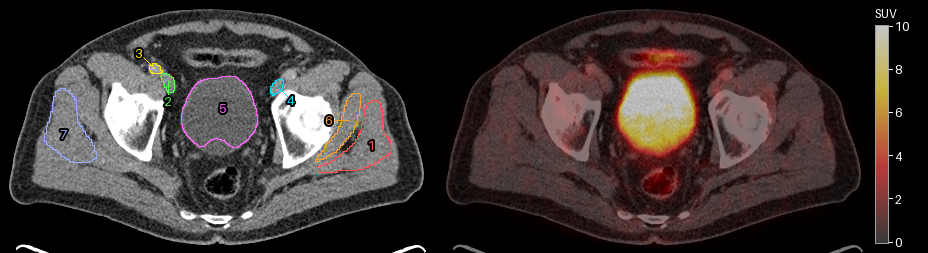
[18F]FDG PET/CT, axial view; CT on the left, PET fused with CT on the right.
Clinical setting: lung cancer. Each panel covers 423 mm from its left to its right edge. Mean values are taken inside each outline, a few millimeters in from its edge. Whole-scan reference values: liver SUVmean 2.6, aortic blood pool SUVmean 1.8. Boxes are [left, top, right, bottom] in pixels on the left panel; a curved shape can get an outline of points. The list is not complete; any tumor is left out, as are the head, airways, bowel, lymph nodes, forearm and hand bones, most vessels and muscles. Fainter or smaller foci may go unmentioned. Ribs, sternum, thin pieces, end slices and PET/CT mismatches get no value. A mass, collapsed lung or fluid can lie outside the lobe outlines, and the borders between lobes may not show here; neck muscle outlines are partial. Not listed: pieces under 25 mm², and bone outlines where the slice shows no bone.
Pelvic level.
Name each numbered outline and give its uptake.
1: left gluteus medius, SUVmean 0.7
2: right external iliac or femoral vein
3: right external iliac or femoral artery
4: left external iliac or femoral vein
5: urinary bladder, peak above SUV 10, the top of the scale
6: left gluteus minimus, SUVmean 0.7
7: right gluteus medius, SUVmean 0.7
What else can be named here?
Left external iliac or femoral artery: [283, 68, 296, 79]
Left gluteus maximus: outline 391,153 394,156 394,175 385,184 317,202 268,224 254,219 264,203 280,194 312,180 363,170; SUVmean 0.6
Right gluteus maximus: outline 44,145 75,165 125,177 138,187 163,197 176,208 182,222 167,224 99,193 44,184 37,176 38,157; SUVmean 0.5
Right gluteus minimus: outline 86,90 91,91 97,112 119,150 101,142 84,122 81,103; SUVmean 0.7
Left iliopsoas: [289, 63, 343, 93]; SUVmean 0.8
Right iliopsoas: [97, 57, 160, 96]; SUVmean 0.9
Left ilium and acetabulum: [272, 90, 333, 167]; SUVmean 0.7
Right ilium and acetabulum: [104, 83, 163, 161]; SUVmean 1.1
Sacrum: [200, 214, 231, 227] and [181, 211, 196, 218] and [241, 211, 251, 218]
Left femur: [309, 115, 315, 125]
Further areas of uptake in the abdomen or pelvis: [210, 52, 238, 63]; peak SUV 5.6 in this picture.